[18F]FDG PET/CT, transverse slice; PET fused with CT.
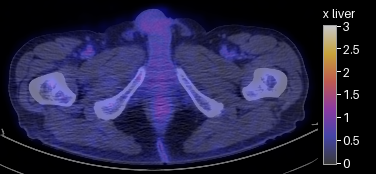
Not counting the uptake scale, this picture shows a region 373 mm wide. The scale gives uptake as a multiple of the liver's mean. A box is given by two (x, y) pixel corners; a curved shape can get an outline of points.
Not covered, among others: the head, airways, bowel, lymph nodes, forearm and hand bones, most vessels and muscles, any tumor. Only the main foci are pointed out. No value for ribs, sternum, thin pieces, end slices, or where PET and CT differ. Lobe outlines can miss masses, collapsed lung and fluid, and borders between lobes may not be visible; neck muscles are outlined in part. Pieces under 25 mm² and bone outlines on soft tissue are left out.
Pelvic level.
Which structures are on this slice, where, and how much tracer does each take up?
Left gluteus maximus, (186, 106)-(276, 152), about 0.3 x liver. Right gluteus maximus (44, 110)-(138, 152): about 0.4 x liver. Right iliopsoas muscle at (62, 65)-(74, 76). Left ischiopubic ramus and ischium, outline (176, 68) (184, 73) (199, 92) (222, 105) (218, 115) (209, 117) (198, 109) (179, 82) (175, 74), about 0.5 x liver. Right ischiopubic ramus and ischium outline (142, 67) (145, 70) (143, 79) (120, 113) (111, 119) (99, 118) (94, 110) (95, 103) (117, 95): about 0.5 x liver. Left femur (243, 67)-(287, 99): about 0.4 x liver. Right femur, (28, 72)-(74, 105), about 0.5 x liver.